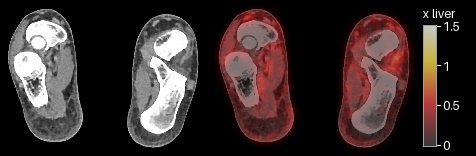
18F-FDG PET/CT, axial view; CT on the left, PET fused with CT on the right.
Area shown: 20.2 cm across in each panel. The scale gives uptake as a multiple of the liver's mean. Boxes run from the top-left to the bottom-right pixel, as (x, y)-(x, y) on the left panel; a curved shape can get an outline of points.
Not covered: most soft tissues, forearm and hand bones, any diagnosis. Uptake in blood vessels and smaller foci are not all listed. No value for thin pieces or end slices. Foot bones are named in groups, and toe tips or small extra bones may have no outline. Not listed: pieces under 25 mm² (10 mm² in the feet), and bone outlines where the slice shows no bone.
Ankle or foot level.
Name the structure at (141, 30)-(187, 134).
Left tarsal bones, mean uptake 0.1 times the liver's.
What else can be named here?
Right tarsal bones: (15, 21)-(64, 109); mean uptake 0.1 times the liver's